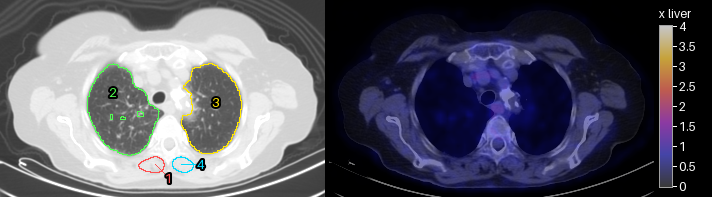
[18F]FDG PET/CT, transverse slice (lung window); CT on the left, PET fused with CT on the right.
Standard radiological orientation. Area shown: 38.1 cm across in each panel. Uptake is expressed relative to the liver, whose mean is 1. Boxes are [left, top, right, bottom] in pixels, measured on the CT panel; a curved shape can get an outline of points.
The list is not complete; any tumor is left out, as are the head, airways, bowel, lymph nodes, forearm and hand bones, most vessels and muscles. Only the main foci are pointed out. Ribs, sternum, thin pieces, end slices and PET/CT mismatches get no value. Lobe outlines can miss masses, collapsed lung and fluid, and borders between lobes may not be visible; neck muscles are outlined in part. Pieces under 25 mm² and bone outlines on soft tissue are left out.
Chest.
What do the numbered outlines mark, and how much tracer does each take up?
1: right deep back muscles, mean uptake 0.5 times the liver's
2: right upper lobe, mean uptake 0.3 times the liver's
3: left upper lobe, mean uptake 0.3 times the liver's
4: left deep back muscles, mean uptake 0.5 times the liver's
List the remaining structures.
Left clavicle: [172, 58, 185, 68]
Right clavicle: [140, 63, 148, 68]
Left scapula: outline 266,113 269,115 268,118 260,124 249,149 250,162 243,167 239,162 231,163 215,171 216,167 228,158 240,155 245,150 253,137 256,117
Right scapula: outline 59,116 70,120 74,139 87,153 112,162 115,171 105,163 87,166 85,154 72,139 69,125 59,121
Sternum: [136, 42, 182, 61]
Vertebrae (parts of two levels): [158, 115, 180, 131] and [148, 129, 192, 161]
Right ribs: [83, 73, 93, 94] and [82, 111, 88, 125] and [151, 135, 155, 146] and [94, 137, 106, 152]
Left ribs: [201, 56, 205, 63] and [227, 67, 241, 87] and [241, 106, 246, 123] and [183, 134, 185, 142] and [220, 138, 238, 155]